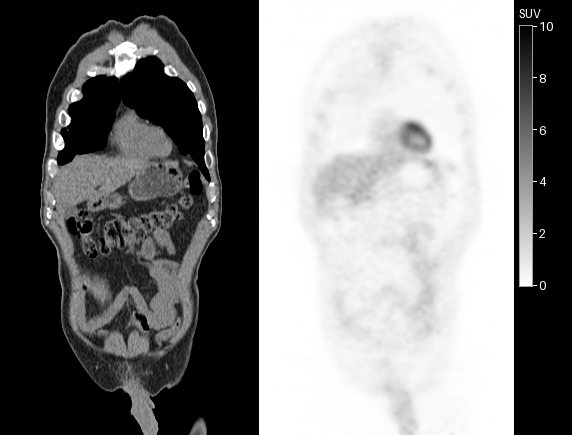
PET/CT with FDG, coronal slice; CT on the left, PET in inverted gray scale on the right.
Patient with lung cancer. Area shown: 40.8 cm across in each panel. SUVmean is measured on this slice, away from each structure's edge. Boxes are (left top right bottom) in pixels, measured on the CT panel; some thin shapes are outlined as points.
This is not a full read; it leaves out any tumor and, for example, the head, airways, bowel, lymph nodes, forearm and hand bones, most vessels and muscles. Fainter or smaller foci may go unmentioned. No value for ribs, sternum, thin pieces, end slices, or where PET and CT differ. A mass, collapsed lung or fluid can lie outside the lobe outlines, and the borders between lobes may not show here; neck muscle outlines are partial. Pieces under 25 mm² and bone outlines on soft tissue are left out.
The plane lies in the front part of the trunk.
On this slice:
- Gallbladder: (65 206 75 216)
- Liver: (52 154 149 216); mean SUV 2.3
- Lower lobe of the left lung: (188 141 208 177)
- Middle lobe of the right lung: (57 107 113 162); mean SUV 0.4
- Upper lobe of the left lung: (120 58 201 153); mean SUV 0.3
- Upper lobe of the right lung: (72 77 119 110); mean SUV 0.6
- Stomach with its contents: (128 161 181 200) and (87 193 124 211); mean SUV 1.0
- Heart muscle: (144 126 173 156); SUV up to 7.1 here
- Left ventricle: (151 131 169 153); mean SUV 3.8
- Right ventricle: (113 111 152 156); mean SUV 1.9
- Sternum: (114 41 137 76)
- Right ribs: (67 90 77 102) and (59 111 69 125) and (53 133 61 147) and (48 159 53 166)
- Left ribs: (164 66 175 76) and (187 82 194 91) and (198 101 204 113) and (202 126 208 140) and (204 152 211 166)